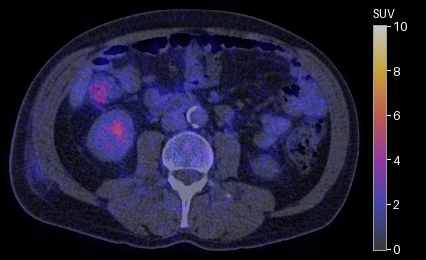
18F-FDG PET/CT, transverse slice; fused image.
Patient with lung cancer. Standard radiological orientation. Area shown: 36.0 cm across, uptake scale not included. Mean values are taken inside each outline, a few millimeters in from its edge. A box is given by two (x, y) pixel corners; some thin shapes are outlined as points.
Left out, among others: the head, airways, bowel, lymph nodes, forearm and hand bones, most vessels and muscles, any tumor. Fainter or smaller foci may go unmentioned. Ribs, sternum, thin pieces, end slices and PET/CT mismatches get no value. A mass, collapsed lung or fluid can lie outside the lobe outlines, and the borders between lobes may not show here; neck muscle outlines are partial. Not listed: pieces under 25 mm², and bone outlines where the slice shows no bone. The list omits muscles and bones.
Abdomen.
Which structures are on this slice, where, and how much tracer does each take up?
| Structure | Location | Uptake |
|---|---|---|
| left kidney | (253, 155)-(278, 177) | - |
| right kidney | (88, 110)-(133, 160) | SUVmean about 2.5 |
| liver | (69, 63)-(92, 106) | - |
| aorta | (186, 106)-(207, 126) | SUVmean about 1.7 |
| inferior vena cava | (162, 112)-(184, 129) | SUVmean about 1.8 |
On PET there is increased uptake at (111, 123)-(122, 136), in or next to the right kidney (peak SUV 5.5 in this picture).
There is increased uptake outside the named organs at (98, 93)-(103, 100) (peak SUV 4.5 in this picture).